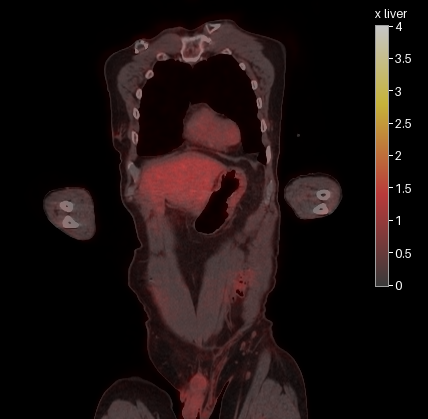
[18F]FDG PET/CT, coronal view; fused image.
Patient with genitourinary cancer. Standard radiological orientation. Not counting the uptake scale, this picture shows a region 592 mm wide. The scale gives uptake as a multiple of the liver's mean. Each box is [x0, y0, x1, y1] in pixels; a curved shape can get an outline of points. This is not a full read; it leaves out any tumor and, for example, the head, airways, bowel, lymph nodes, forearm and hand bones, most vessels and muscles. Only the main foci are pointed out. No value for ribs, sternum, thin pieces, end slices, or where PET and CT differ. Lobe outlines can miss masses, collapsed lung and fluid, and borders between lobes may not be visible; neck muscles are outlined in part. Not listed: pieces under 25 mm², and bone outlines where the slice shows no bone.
The plane lies in the front part of the trunk.
| Structure | Location | Uptake |
|---|---|---|
| liver | [139, 152, 225, 216] | here 1.0 times the whole liver's mean |
| lower lobe of the left lung | [259, 155, 264, 162] | - |
| middle lobe of the right lung | [138, 108, 186, 156] | about 0.1 x liver |
| upper lobe of the left lung | [191, 57, 261, 153] | about 0.1 x liver |
| upper lobe of the right lung | [141, 62, 191, 109] | about 0.1 x liver |
| stomach with its contents | [193, 168, 245, 235] | about 0.3 x liver |
| heart muscle | [221, 119, 242, 144] | - |
| left ventricle | [228, 127, 235, 138] | - |
| right ventricle | [185, 105, 226, 148] | about 0.6 x liver |
| left clavicle | [207, 25, 219, 33] | - |
| sternum | [181, 35, 208, 62] | - |
| right ribs | [157, 54, 163, 58] and [146, 70, 153, 77] and [137, 89, 141, 97] and [134, 108, 138, 118] and [132, 132, 137, 143] and [128, 161, 131, 167] | - |
| left ribs | [222, 50, 231, 53] and [239, 63, 244, 69] and [252, 81, 256, 88] and [256, 98, 260, 107] and [261, 120, 266, 131] and [266, 147, 270, 162] | - |